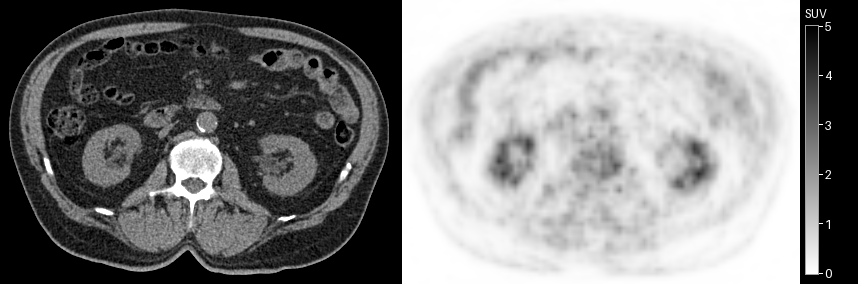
FDG PET/CT, axial slice; left: CT; right: PET, darker meaning more uptake.
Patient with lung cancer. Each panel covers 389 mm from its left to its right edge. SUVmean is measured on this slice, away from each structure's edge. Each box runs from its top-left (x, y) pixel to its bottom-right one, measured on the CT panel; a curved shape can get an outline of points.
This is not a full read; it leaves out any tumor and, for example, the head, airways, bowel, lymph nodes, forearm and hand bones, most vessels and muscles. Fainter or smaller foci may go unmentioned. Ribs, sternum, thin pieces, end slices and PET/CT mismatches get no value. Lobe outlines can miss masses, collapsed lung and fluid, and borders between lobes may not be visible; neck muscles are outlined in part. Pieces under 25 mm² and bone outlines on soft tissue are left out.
Abdomen.
[{"structure": "left kidney", "location": "(261, 134) to (315, 194)", "uptake": "mean SUV 2.4"}, {"structure": "right kidney", "location": "(82, 125) to (140, 185)", "uptake": "mean SUV 2.2"}, {"structure": "aorta", "location": "(196, 111) to (216, 131)", "uptake": "mean SUV 1.3"}, {"structure": "IVC", "location": "(159, 126) to (169, 136)"}, {"structure": "left paraspinal muscles", "location": "(196, 201) to (260, 253)", "uptake": "mean SUV 1.0"}, {"structure": "right paraspinal muscles", "location": "(122, 200) to (186, 248)", "uptake": "mean SUV 1.0"}, {"structure": "left psoas muscle", "location": "(224, 160) to (238, 188)", "uptake": "mean SUV 1.2"}, {"structure": "right psoas muscle", "location": "(150, 160) to (166, 185)", "uptake": "mean SUV 0.9"}, {"structure": "vertebra", "location": "(168, 140) to (221, 213)", "uptake": "mean SUV 2.1"}, {"structure": "right ribs", "location": "(44, 158) to (52, 173) and (96, 208) to (112, 213)"}, {"structure": "left ribs", "location": "(341, 169) to (347, 179) and (279, 215) to (295, 219)"}]